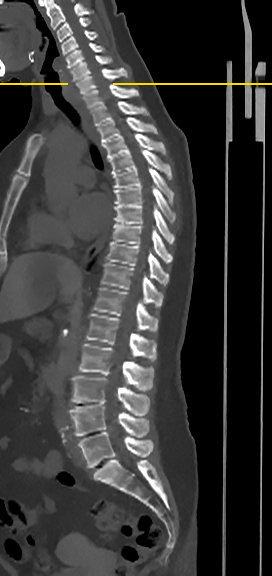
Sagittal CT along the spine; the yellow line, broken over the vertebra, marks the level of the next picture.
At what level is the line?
The line crosses the C7 vertebral body.
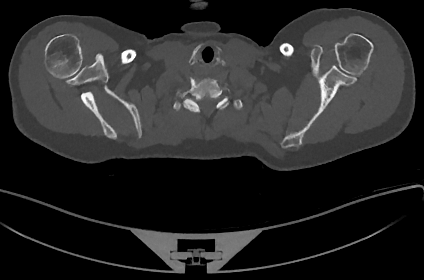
Axial CT, bone window.
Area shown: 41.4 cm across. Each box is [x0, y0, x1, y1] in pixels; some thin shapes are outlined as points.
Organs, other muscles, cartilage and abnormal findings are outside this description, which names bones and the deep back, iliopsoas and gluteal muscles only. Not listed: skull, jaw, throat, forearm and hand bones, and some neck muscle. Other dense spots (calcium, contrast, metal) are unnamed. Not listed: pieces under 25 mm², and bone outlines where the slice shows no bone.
C7 vertebra: [177, 78, 223, 99] and [188, 106, 199, 111]. Part of T1 at [174, 100, 197, 111] and [232, 100, 242, 109] and [217, 98, 227, 108]. Left clavicle at [279, 42, 294, 56]. Right clavicle: [121, 48, 135, 64]. Left humerus at [334, 33, 373, 76]. Right humerus: [44, 34, 82, 79]. Left scapula at outline 318,45 323,49 321,68 338,65 348,74 357,76 357,81 338,91 300,144 284,147 285,137 300,131 318,110 321,86 311,56. Right scapula: outline 98,51 105,57 106,88 137,114 138,131 122,105 105,96 98,97 100,110 117,131 117,139 107,136 93,112 81,101 81,92 86,85 66,84 66,80 81,66 89,66 95,61. Left deep back muscles: [214, 110, 242, 134]. Right deep back muscles at [172, 112, 202, 134].